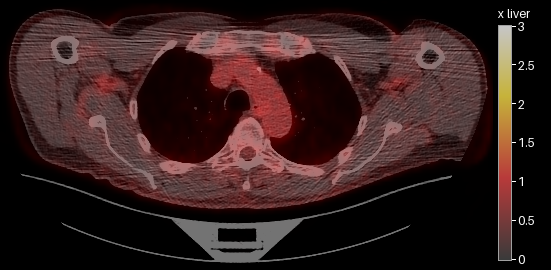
18F-FDG PET/CT, transverse slice; fused image.
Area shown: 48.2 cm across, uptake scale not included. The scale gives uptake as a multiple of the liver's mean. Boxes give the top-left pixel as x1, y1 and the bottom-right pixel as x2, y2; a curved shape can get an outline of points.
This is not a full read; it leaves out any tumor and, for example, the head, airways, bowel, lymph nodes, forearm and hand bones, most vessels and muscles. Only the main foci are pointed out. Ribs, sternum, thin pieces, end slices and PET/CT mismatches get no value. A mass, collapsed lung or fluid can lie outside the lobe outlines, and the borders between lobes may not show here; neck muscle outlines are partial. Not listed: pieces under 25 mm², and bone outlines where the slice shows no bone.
The slice passes through the chest.
| Structure | Location | Uptake |
|---|---|---|
| lower lobe of the left lung | x1=276 y1=149 x2=313 y2=163 | - |
| upper lobe of the left lung | x1=271 y1=57 x2=359 y2=163 | about 0.2 x liver |
| upper lobe of the right lung | x1=139 y1=52 x2=241 y2=162 | about 0.2 x liver |
| aorta | x1=251 y1=78 x2=290 y2=134 | about 0.8 x liver |
| left paraspinal muscles | x1=252 y1=167 x2=283 y2=189 | about 0.4 x liver |
| right paraspinal muscles | x1=209 y1=167 x2=241 y2=189 | about 0.5 x liver |
| left humerus | x1=415 y1=42 x2=444 y2=68 | about 0.2 x liver |
| right humerus | x1=51 y1=36 x2=78 y2=64 | about 0.1 x liver |
| left scapula | outline 391,121 400,124 401,129 391,133 370,160 358,169 342,174 333,183 338,172 355,168 377,150 382,142 385,128 | - |
| right scapula | outline 99,114 104,118 107,138 111,147 131,166 109,148 103,131 99,127 90,125 90,118 and x1=136 y1=169 x2=155 y2=187 | - |
| sternum | x1=217 y1=30 x2=284 y2=51 | - |
| vertebrae (parts of two levels) | x1=244 y1=118 x2=261 y2=134 and outline 239,124 253,139 261,142 261,152 275,159 281,166 280,171 273,171 263,163 251,168 230,165 220,171 213,169 218,159 232,154 233,133 and x1=242 y1=179 x2=249 y2=188 | about 0.6 x liver |
| right ribs | x1=187 y1=35 x2=198 y2=52 and x1=153 y1=41 x2=175 y2=63 and x1=130 y1=101 x2=137 y2=118 and x1=138 y1=133 x2=149 y2=152 and x1=207 y1=139 x2=231 y2=162 and x1=161 y1=161 x2=197 y2=172 | - |
| left ribs | x1=299 y1=38 x2=312 y2=55 and x1=335 y1=58 x2=351 y2=80 and x1=358 y1=116 x2=366 y2=135 and outline 266,140 283,158 302,166 315,167 321,170 320,174 301,174 287,169 265,151 and x1=339 y1=147 x2=351 y2=163 | - |